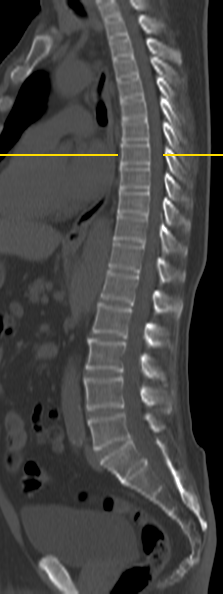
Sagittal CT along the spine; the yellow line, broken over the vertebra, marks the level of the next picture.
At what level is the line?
The line crosses the T8 vertebral body.
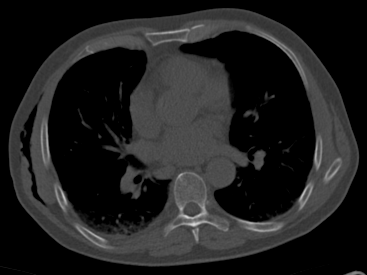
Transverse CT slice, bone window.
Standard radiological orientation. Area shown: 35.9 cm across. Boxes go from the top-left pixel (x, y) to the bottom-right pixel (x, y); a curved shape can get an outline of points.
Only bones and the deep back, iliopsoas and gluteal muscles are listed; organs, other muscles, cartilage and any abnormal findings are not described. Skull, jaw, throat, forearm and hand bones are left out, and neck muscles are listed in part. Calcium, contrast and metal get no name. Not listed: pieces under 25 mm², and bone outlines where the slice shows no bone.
Labeled structures:
Part of T7: (192, 227) to (199, 240)
T8: (163, 172) to (228, 235)
Left rib 5: outline (257, 31) (276, 39) (296, 56) (305, 75) (306, 87) (294, 61) (276, 43) (262, 35) (258, 35)
Left rib 6: (314, 136) to (322, 171)
Left rib 7: (298, 182) to (313, 211)
Left rib 8: (233, 218) to (282, 231)
Right rib 5: (78, 46) to (89, 57)
Right rib 6: (41, 121) to (49, 167)
Right rib 7: (55, 185) to (68, 212)
Right rib 8: (76, 224) to (112, 248)
Sternum: (147, 28) to (190, 45)
Left scapula: (324, 158) to (341, 182)
Left paraspinal muscles: (201, 227) to (242, 244)
Right paraspinal muscles: (149, 229) to (191, 249)